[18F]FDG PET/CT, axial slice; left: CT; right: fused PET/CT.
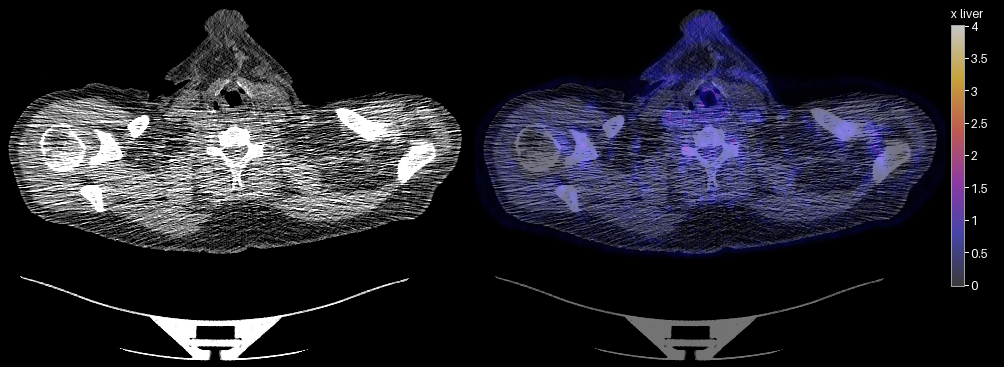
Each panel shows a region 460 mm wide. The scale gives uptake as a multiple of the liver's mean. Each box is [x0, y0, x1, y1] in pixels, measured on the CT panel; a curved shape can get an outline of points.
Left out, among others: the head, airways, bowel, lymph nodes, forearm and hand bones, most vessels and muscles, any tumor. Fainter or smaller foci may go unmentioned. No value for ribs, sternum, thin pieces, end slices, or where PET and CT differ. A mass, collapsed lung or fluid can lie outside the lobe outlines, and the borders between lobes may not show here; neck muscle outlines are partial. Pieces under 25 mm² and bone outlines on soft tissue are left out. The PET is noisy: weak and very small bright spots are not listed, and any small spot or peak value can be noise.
Middle of the neck.
The left paraspinal muscles (part) are at [245, 162, 277, 195], about 0.4 x liver. Right paraspinal muscles (part), [201, 165, 226, 194], about 0.4 x liver. The left clavicle is at [336, 108, 400, 141], about 0.6 x liver. Right clavicle [127, 115, 148, 139]: about 0.5 x liver. The right humerus is at [40, 124, 86, 173], about 0.1 x liver. Left scapula, [397, 134, 434, 182], about 0.3 x liver. The right scapula is at [87, 129, 122, 168] and [78, 185, 104, 211], about 0.6 x liver. The cervical vertebrae (parts of two levels) are at [220, 127, 245, 143] and outline 247,132 251,144 263,143 262,153 245,163 241,168 240,183 236,180 234,184 228,164 219,156 208,154 207,147 217,147 237,161 248,151 246,144 237,143 and [219, 138, 234, 146].